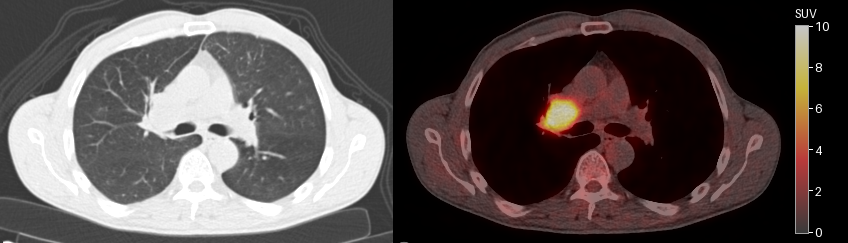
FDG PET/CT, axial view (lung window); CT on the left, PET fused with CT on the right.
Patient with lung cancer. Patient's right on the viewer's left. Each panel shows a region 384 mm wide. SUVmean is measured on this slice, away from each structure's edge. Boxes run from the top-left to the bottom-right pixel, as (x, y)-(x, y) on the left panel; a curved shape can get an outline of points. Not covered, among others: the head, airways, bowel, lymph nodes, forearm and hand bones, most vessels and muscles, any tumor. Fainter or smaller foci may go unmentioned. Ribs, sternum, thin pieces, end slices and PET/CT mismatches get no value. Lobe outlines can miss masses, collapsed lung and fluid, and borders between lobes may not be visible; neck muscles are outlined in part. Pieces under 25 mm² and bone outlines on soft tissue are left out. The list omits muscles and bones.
Thoracic level.
Lower lobe of the left lung, (222, 134)-(324, 202), mean SUV 0.4. Lower lobe of the right lung (82, 134)-(201, 204): mean SUV 0.4. The upper lobe of the left lung is at (202, 32)-(324, 136), mean SUV 0.4. The upper lobe of the right lung is at (73, 35)-(204, 167), mean SUV 0.4. The aorta is at (178, 65)-(207, 98) and (208, 140)-(237, 170), mean SUV 1.2. The pulmonary artery is at outline (218, 74) (223, 74) (229, 82) (230, 108) (253, 126) (250, 138) (220, 114) (199, 116) (191, 113) (191, 106) (207, 93), mean SUV 1.4.
Focal uptake in the right lung field, in or next to the upper lobe of the right lung, at (141, 95)-(185, 135): SUV up to 9.5 here.